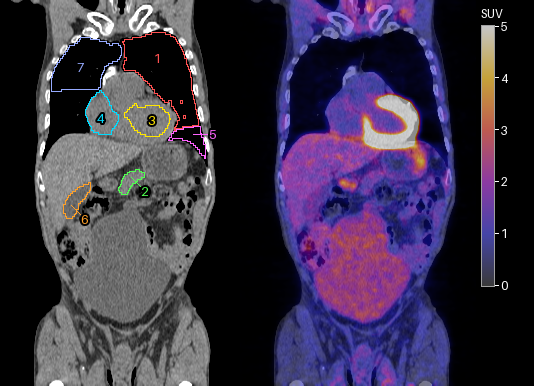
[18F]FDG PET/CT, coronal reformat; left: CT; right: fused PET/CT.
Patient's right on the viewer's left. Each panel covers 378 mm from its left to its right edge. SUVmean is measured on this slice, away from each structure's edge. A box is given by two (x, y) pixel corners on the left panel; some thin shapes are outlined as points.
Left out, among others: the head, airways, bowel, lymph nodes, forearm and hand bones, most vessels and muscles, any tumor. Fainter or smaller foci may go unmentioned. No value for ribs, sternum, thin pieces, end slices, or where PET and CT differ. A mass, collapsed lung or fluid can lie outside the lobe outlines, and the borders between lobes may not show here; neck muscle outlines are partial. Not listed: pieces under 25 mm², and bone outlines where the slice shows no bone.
The plane lies in the middle of the trunk.
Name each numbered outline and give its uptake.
1: left upper lobe, SUVmean 0.3
2: pancreas, SUVmean 1.4
3: left ventricle, SUVmean 2.6
4: right atrium, SUVmean 1.3
5: left lower lobe, SUVmean 0.5
6: gallbladder, SUVmean 1.6
7: right upper lobe, SUVmean 0.2
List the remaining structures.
Liver: (43, 133)-(144, 229); SUVmean 1.9
Right lower lobe: outline (63, 124) (79, 124) (87, 127) (87, 130) (84, 132) (81, 130) (63, 132) (51, 142) (43, 156) (49, 129)
Right middle lobe: (49, 90)-(97, 128); SUVmean 0.3
Stomach: (141, 142)-(186, 179); SUVmean 2.0; in or next to it: peak above SUV 5, the top of the scale
Myocardium: outline (142, 97) (156, 97) (167, 103) (174, 112) (176, 119) (172, 132) (164, 140) (140, 141) (132, 140) (126, 136) (122, 125) (122, 116) (128, 120) (134, 131) (145, 137) (159, 137) (168, 128) (171, 119) (169, 112) (159, 104) (138, 106) (136, 101); above SUV 5, the top of the scale
Right ventricle: (112, 116)-(125, 138)
Aorta: (104, 69)-(127, 110); SUVmean 1.1
Portal and splenic vein: (91, 167)-(97, 170)
Pulmonary artery: (122, 71)-(142, 95); SUVmean 1.1
Left clavicle: (129, 4)-(151, 31); SUVmean 1.1
Right clavicle: (87, 13)-(112, 35); SUVmean 0.9
Left femur: (179, 380)-(190, 385)
Right femur: (49, 380)-(62, 385)
Right ribs: (82, 28)-(97, 38) and (71, 36)-(79, 42) and (60, 45)-(66, 53) and (51, 58)-(58, 63) and (46, 71)-(51, 80) and (46, 90)-(48, 102) and (45, 114)-(48, 126) and (40, 141)-(44, 153) and (37, 171)-(43, 190)
Left ribs: (145, 22)-(158, 33) and (164, 28)-(172, 33) and (178, 39)-(184, 44) and (185, 51)-(192, 57) and (190, 66)-(195, 74) and (193, 84)-(197, 95) and (198, 107)-(203, 119) and (204, 137)-(208, 149) and (206, 169)-(210, 183)
Focal uptake in the lower neck, left of the midline, at (126, 2)-(132, 10): peak SUV 3.0 in this picture. Focal uptake in the lower neck or upper chest, left of the midline, at (160, 9)-(165, 14): peak SUV 2.9 in this picture.